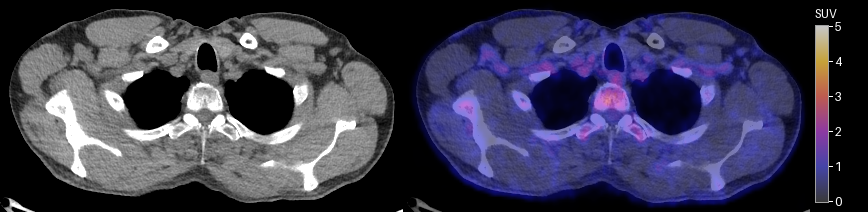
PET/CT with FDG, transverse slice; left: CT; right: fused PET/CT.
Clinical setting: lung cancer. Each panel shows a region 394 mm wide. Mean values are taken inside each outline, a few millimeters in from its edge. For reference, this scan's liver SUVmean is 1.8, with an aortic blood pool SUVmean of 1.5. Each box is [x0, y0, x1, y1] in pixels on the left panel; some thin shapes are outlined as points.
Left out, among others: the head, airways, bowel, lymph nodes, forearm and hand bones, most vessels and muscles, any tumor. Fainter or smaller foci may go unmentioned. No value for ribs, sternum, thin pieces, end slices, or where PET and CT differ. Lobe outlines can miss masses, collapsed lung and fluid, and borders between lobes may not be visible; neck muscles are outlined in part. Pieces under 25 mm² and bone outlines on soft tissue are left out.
Level of the thoracic inlet.
Outlined structures:
Left upper lobe: [227, 72, 292, 131]; SUVmean 0.3, well below the liver
Right upper lobe: [125, 72, 187, 127]; SUVmean 0.3, well below the liver
Left thyroid lobe: [205, 37, 232, 58]; SUVmean 0.7, well below the liver
Right thyroid lobe: [184, 37, 204, 55]
Left deep back muscles: [207, 135, 240, 164]; SUVmean 0.6
Right deep back muscles: [166, 131, 198, 160]; SUVmean 0.7
Left clavicle: [240, 33, 256, 48]
Right clavicle: [145, 37, 166, 53]
Left scapula: outline 339,120 353,121 355,125 342,131 332,148 316,162 313,174 317,183 313,188 305,188 304,175 298,169 265,165 271,160 287,164 313,160 331,143; SUVmean 0.8
Right scapula: outline 64,90 68,92 86,131 118,153 94,143 82,146 78,153 84,169 82,176 72,169 74,154 65,136 64,121 47,110 49,100; SUVmean 1.1
Vertebrae (parts of two levels): [187, 84, 221, 109] and [184, 114, 197, 123] and [212, 115, 238, 139] and [169, 124, 188, 137]; SUVmean 2.0
Right ribs: [123, 73, 141, 81] and [107, 92, 125, 110] and [130, 125, 173, 138]
Left ribs: [266, 69, 283, 77] and [293, 87, 306, 105] and outline 227,116 261,135 297,128 286,139 270,144 241,135